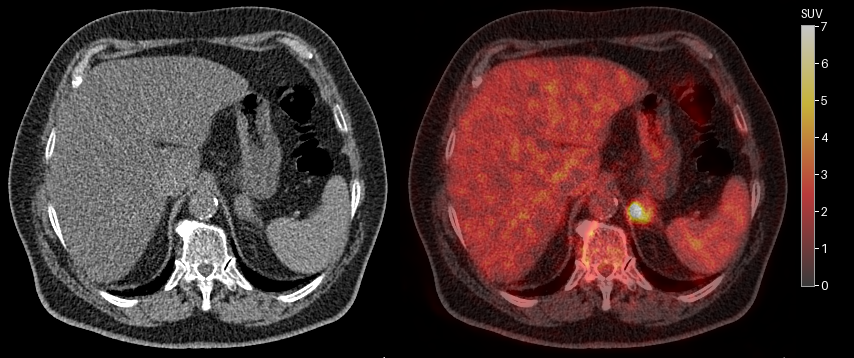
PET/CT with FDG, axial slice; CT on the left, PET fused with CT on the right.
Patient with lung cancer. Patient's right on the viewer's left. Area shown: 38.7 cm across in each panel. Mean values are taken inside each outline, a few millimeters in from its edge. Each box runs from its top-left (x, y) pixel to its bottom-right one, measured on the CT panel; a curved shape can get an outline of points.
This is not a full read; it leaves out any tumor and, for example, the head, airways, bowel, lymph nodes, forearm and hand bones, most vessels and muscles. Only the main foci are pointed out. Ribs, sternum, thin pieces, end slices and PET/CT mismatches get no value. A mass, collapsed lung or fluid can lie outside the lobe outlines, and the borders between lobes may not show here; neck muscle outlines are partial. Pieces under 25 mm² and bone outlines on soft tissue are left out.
Level of the lung bases and upper abdomen.
[{"structure": "liver", "location": "(51, 56) to (247, 282)", "uptake": "SUVmean 2.3"}, {"structure": "left lower lobe", "location": "outline (242, 265) (273, 282) (297, 282) (297, 284) (288, 289) (262, 289) (248, 279)"}, {"structure": "right lower lobe", "location": "(150, 284) to (160, 292) and (162, 270) to (169, 281)"}, {"structure": "spleen", "location": "(267, 176) to (349, 273)", "uptake": "SUVmean 2.3"}, {"structure": "stomach", "location": "(235, 91) to (281, 198)", "uptake": "SUVmean 1.5"}, {"structure": "aorta", "location": "(188, 188) to (217, 218)", "uptake": "SUVmean 1.7"}, {"structure": "inferior vena cava", "location": "(159, 176) to (181, 195)", "uptake": "SUVmean 1.7"}, {"structure": "left deep back muscles", "location": "(212, 288) to (271, 321)", "uptake": "SUVmean 0.8"}, {"structure": "right deep back muscles", "location": "(133, 288) to (198, 322)", "uptake": "SUVmean 0.7"}, {"structure": "vertebrae (parts of two levels)", "location": "(181, 223) to (235, 290) and (199, 282) to (211, 309)", "uptake": "SUVmean 2.5"}, {"structure": "right ribs", "location": "(47, 128) to (55, 156) and (48, 203) to (63, 241) and (163, 262) to (184, 288) and (100, 290) to (135, 305)"}, {"structure": "left ribs", "location": "(333, 105) to (344, 129) and (351, 179) to (358, 214) and (227, 260) to (253, 288) and (278, 271) to (326, 301)"}]
Focal uptake in the lower chest or upper abdomen, left of the midline, at (228, 202) to (249, 222): peak above SUV 7, the top of the scale.